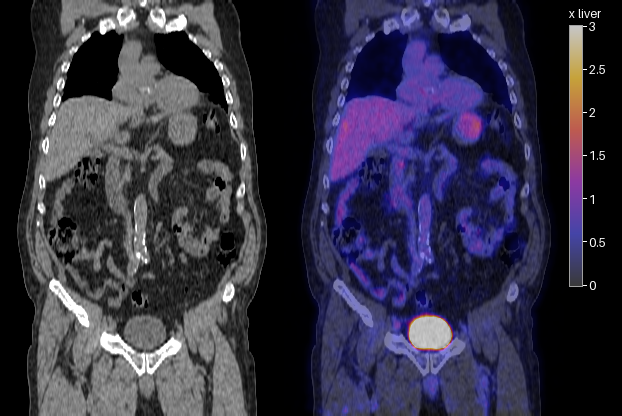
PET/CT with FDG, coronal view; CT on the left, PET fused with CT on the right.
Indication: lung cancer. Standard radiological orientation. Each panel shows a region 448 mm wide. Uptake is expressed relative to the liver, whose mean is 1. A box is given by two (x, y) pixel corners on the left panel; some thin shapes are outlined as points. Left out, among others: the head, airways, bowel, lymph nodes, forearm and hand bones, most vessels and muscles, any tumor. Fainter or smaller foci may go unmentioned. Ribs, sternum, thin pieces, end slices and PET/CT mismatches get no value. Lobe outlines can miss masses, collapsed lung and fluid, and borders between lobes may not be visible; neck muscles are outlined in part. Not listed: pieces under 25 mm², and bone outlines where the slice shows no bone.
The plane lies in the middle of the trunk.
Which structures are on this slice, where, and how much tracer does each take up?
Anatomy and uptake:
- Urinary bladder: (124, 316)-(165, 349); peak above 3 times the liver's mean, the top of the scale
- Gallbladder: (85, 150)-(94, 155)
- Liver: (45, 97)-(144, 180) and (146, 116)-(162, 124); mean uptake on this slice 1.0 times the whole liver's mean
- Right middle lobe: (62, 75)-(115, 99); mean uptake 0.3 times the liver's
- Left upper lobe: (155, 31)-(226, 108); mean uptake 0.2 times the liver's
- Right upper lobe: (68, 31)-(121, 77); mean uptake 0.2 times the liver's
- Pancreas: (117, 166)-(130, 187) and (152, 144)-(172, 162)
- Stomach: (169, 113)-(196, 146); mean uptake 1.0 times the liver's
- Myocardium: outline (163, 75) (183, 75) (189, 81) (193, 81) (199, 94) (198, 102) (192, 108) (188, 108) (187, 112) (161, 112) (161, 109) (156, 108) (155, 103) (152, 102) (152, 97) (162, 106) (172, 106) (173, 109) (175, 106) (184, 106) (185, 103) (189, 103) (192, 99) (188, 84) (183, 83) (182, 80) (166, 80) (165, 83) (158, 83) (159, 78) (162, 78)
- Right atrium: (111, 78)-(149, 105); mean uptake 0.8 times the liver's
- Left ventricle: (150, 81)-(191, 108); mean uptake 0.8 times the liver's
- Aorta: (118, 41)-(147, 87) and (133, 194)-(147, 252); mean uptake 0.7 times the liver's
- Left common iliac artery: (141, 250)-(149, 262)
- Left external iliac or femoral artery: (177, 325)-(182, 327)
- Right common iliac artery: (127, 253)-(140, 277); mean uptake 0.7 times the liver's
- Right external iliac artery: (108, 316)-(111, 321)
- Left external iliac or femoral vein: (177, 328)-(182, 337)
- Right external iliac or femoral vein: (108, 322)-(115, 331)
- Inferior vena cava: (125, 238)-(131, 252) and (132, 106)-(141, 112)
- Portal and splenic vein: (98, 141)-(132, 159) and (150, 156)-(158, 159)
- Pulmonary artery: (141, 56)-(158, 74); mean uptake 0.8 times the liver's
- Right gluteus minimus: (53, 297)-(68, 324)
- Left iliopsoas: (185, 288)-(221, 359); mean uptake 0.3 times the liver's
- Right iliopsoas: outline (71, 294) (77, 294) (83, 300) (94, 303) (94, 306) (101, 310) (106, 327) (97, 337) (93, 337) (87, 313) (80, 306) (76, 306) and (73, 347)-(89, 371); mean uptake 0.3 times the liver's
- Left pubic bone: outline (172, 338) (179, 344) (178, 349) (175, 352) (169, 352) (168, 356) (165, 356) (154, 371) (149, 374) (147, 371) (147, 353) (154, 353) (155, 350) (165, 347); mean uptake 0.4 times the liver's
- Left ilium: (224, 282)-(234, 299)
- Right acetabulum and pubic bone: outline (102, 335) (111, 335) (112, 338) (116, 338) (117, 335) (127, 347) (131, 347) (136, 353) (143, 353) (144, 371) (138, 374) (131, 363) (125, 359) (122, 352) (111, 352) (110, 349) (105, 349) (100, 343); mean uptake 0.4 times the liver's
- Right ilium: outline (52, 278) (61, 285) (65, 293) (75, 303) (75, 306) (84, 310) (88, 324) (81, 324) (73, 310) (68, 309) (58, 294) (51, 290) (50, 282); mean uptake 0.5 times the liver's
- Left clavicle: (151, 9)-(165, 27); mean uptake 0.3 times the liver's
- Right clavicle: (117, 9)-(134, 27); mean uptake 0.5 times the liver's
- Right ribs: (101, 22)-(105, 33) and (82, 34)-(89, 40) and (70, 47)-(76, 55) and (62, 63)-(69, 71) and (57, 78)-(64, 90) and (54, 97)-(59, 105) and (49, 116)-(54, 124) and (43, 138)-(47, 152) and (40, 175)-(44, 187) and (38, 203)-(42, 212)
- Left ribs: (172, 19)-(184, 30) and (189, 34)-(195, 43) and (203, 50)-(210, 58) and (215, 63)-(222, 68) and (222, 78)-(228, 87) and (226, 94)-(231, 102) and (230, 116)-(236, 127) and (241, 144)-(245, 159) and (237, 185)-(244, 196)